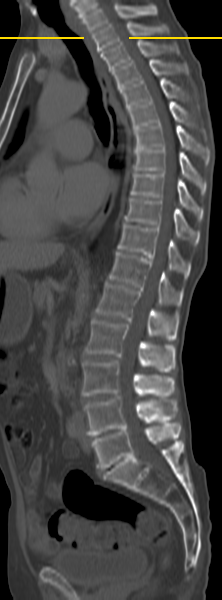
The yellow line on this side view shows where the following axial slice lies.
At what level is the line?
The slice is at T2.
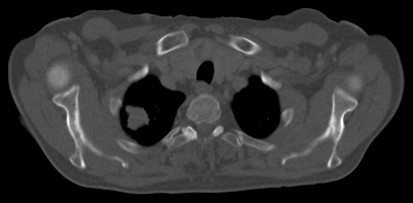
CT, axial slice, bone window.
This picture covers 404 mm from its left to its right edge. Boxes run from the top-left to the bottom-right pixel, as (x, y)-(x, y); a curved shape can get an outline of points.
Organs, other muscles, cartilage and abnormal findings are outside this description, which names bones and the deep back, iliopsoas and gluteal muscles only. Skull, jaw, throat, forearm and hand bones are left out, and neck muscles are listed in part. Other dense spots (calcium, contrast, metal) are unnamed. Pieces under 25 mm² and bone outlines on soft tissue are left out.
T2 at (187, 95)-(220, 122). The part of T3 is at (171, 126)-(196, 148) and (223, 134)-(240, 146) and (214, 126)-(222, 133). Left rib 1: (261, 74)-(280, 89). Left rib 2: (281, 109)-(293, 125). Left rib 3: (237, 132)-(274, 149). Right rib 1 at (127, 66)-(148, 82). The right rib 2 is at (110, 98)-(120, 114). Right rib 3 at (118, 140)-(139, 153) and (162, 127)-(180, 144). The left clavicle is at (229, 37)-(262, 55). Right clavicle at (151, 31)-(187, 55). The left humerus is at (342, 72)-(364, 96). Right humerus: (45, 61)-(73, 93). The left scapula is at outline (336, 87) (357, 100) (356, 107) (343, 119) (345, 129) (337, 146) (340, 162) (327, 165) (333, 145) (330, 139) (313, 145) (305, 153) (305, 161) (295, 163) (294, 158) (284, 161) (285, 156) (306, 148) (324, 129) (331, 108) (331, 95). The right scapula is at outline (74, 84) (79, 86) (82, 123) (90, 141) (94, 142) (95, 148) (102, 150) (102, 158) (105, 155) (119, 156) (124, 159) (124, 165) (113, 160) (103, 167) (96, 153) (87, 147) (82, 152) (83, 167) (70, 160) (74, 143) (66, 129) (66, 113) (52, 98) (55, 93). The left paraspinal muscles are at (211, 141)-(240, 166). Right paraspinal muscles at (166, 143)-(200, 169).